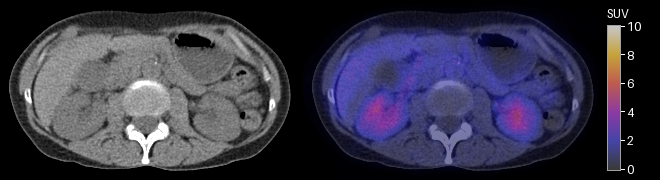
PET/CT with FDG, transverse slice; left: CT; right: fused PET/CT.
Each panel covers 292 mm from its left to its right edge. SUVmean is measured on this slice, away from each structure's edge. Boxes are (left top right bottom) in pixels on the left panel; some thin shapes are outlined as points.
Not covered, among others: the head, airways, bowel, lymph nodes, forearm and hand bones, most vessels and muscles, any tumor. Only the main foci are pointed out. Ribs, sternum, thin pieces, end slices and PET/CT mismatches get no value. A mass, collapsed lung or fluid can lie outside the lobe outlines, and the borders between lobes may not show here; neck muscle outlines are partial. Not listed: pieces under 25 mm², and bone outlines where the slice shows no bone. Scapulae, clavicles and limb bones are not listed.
Abdomen.
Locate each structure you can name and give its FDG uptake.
The gallbladder is at (76 60 101 84), SUVmean 0.9. Left kidney, (193 96 237 138), SUVmean 3.2. Right kidney (53 93 103 136): SUVmean 3.4. Liver outline 93,34 112,39 145,36 149,41 121,50 110,48 100,58 82,62 75,74 77,81 55,106 51,121 44,124 33,101 35,80 42,65 62,45: SUVmean 1.8. The pancreas is at (113 48 145 73), SUVmean 1.9. Stomach (173 34 231 81): SUVmean 0.8. Aorta, (141 59 160 78), SUVmean 1.9. The inferior vena cava is at (122 69 137 81). The left deep back muscles are at (153 136 215 165), SUVmean 0.8. Right deep back muscles (76 139 140 164): SUVmean 0.8. Left psoas (172 89 186 124): SUVmean 1.0. Right psoas (107 96 120 125): SUVmean 1.2. Vertebrae (parts of two levels) at (131 81 159 89) and (159 122 169 137) and (125 125 133 133) and outline 157,130 161,131 162,138 150,144 147,150 147,163 142,163 143,148 138,141 128,136 131,131 136,131 146,139. The right rib is at (25 89 31 102). Left rib at (270 99 274 108).
Increased uptake in or close to the left kidney lies at (207 108 218 127); peak SUV 4.7 in this picture. On PET there is increased uptake at (66 102 76 115), in or next to the right kidney (peak SUV 4.5 in this picture).